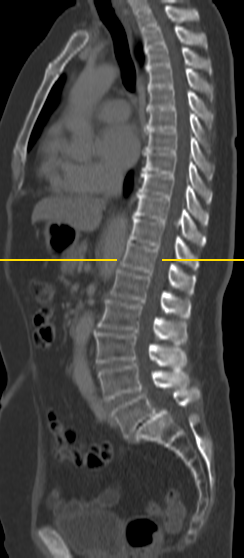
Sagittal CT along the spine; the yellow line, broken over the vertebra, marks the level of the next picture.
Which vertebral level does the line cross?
The line crosses the T12 vertebral body.
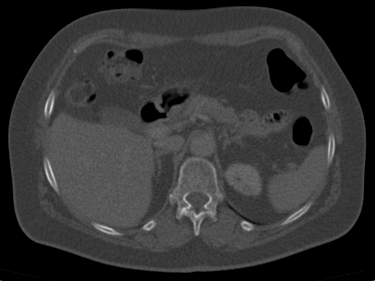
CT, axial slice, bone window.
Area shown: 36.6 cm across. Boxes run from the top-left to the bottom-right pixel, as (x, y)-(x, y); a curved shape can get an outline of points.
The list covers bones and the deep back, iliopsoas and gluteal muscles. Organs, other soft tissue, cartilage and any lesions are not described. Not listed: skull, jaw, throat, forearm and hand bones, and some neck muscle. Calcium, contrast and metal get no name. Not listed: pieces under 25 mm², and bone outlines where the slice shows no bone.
Labeled structures:
Part of T11: (184, 210)-(209, 234)
T12 vertebra: (175, 157)-(219, 220)
Left 8th rib: (321, 86)-(329, 108)
Left 9th rib: (327, 133)-(334, 162)
Left 10th rib: (283, 201)-(311, 223)
Left 11th rib: (241, 221)-(254, 229)
Right 8th rib: (44, 90)-(54, 116)
Right 9th rib: (44, 157)-(57, 191)
Right 10th rib: (92, 223)-(120, 234)
Right 11th rib: (143, 221)-(154, 229)
Left deep back muscles: (203, 217)-(249, 246)
Right deep back muscles: (140, 215)-(189, 246)